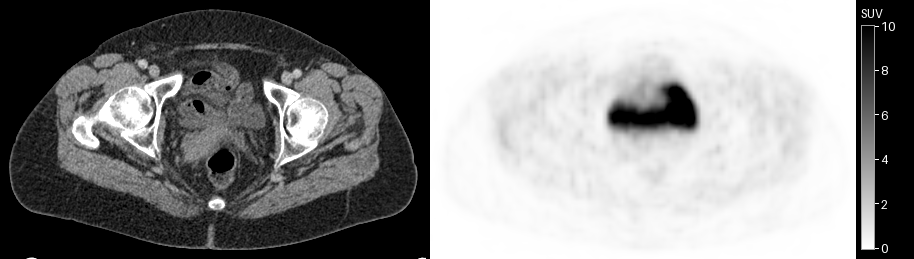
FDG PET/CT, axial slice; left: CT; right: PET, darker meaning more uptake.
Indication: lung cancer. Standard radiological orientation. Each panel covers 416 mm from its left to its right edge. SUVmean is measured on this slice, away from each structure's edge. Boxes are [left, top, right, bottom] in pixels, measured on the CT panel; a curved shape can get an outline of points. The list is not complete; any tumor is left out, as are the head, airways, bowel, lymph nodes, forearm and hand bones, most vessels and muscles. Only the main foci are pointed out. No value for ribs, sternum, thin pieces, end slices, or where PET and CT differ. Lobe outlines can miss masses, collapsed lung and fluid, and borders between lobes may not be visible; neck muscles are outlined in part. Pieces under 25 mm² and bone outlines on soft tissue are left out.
Pelvis.
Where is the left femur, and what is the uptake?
At [287, 98, 328, 140]; SUVmean about 0.6.
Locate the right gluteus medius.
At [63, 114, 70, 125].
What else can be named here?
Urinary bladder: [207, 104, 264, 128] and [208, 92, 223, 104] and [180, 118, 192, 125]; peak over SUV 10, where the scale ends
Right femoral vein: [148, 65, 159, 76]
Left gluteus maximus: outline 366,148 373,149 376,155 373,171 367,178 268,215 246,215 246,205 266,189 302,177 329,160; SUVmean about 0.8
Left femoral artery: [292, 69, 301, 78]
Left gluteus medius: [348, 134, 367, 150]
Right femur: [72, 86, 152, 147]; SUVmean about 0.8
Left gluteus minimus: [340, 95, 351, 130]
Right femoral artery: [138, 60, 147, 68]
Left hip bone around the acetabulum: outline 263,80 299,95 288,116 284,115 284,122 288,122 298,134 316,140 311,150 277,167 275,160 282,148 280,114 263,91; SUVmean about 0.8
Left femoral vein: [282, 72, 293, 84]
Left iliopsoas: [297, 71, 330, 93]; SUVmean about 1.1
Right hip bone around the acetabulum: outline 175,74 182,74 181,87 162,103 156,129 159,151 151,156 121,136 121,132 142,125 151,106 154,108 154,99 151,96 149,99 141,89 144,91 149,83; SUVmean about 1.0
Right gluteus maximus: outline 66,145 125,163 161,180 190,205 190,213 172,215 133,193 100,184 69,170 61,161 61,149; SUVmean about 0.7
Right iliopsoas: [109, 63, 139, 81]; SUVmean about 1.1
Coccyx or lowest sacrum: [209, 199, 224, 208]
Increased uptake in or close to the urinary bladder lies at [177, 81, 268, 133]; peak over SUV 10, where the scale ends.